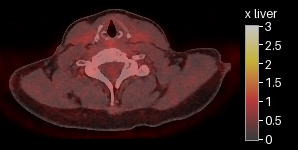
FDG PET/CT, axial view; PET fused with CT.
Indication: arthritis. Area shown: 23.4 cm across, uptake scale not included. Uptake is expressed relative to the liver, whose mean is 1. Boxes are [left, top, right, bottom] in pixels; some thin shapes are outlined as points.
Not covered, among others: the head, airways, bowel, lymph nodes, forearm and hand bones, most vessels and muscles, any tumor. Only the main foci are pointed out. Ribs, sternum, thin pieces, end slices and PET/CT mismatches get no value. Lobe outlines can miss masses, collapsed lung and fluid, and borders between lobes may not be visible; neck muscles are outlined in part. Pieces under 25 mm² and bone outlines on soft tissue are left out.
Level of the lower cervical spine.
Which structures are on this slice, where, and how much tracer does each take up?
Anatomy and uptake:
Left paraspinal muscles (part): [121, 82, 148, 105]; about 0.4 x liver
Right paraspinal muscles (part): [79, 82, 104, 105]; about 0.4 x liver
Vertebrae (parts of two levels): outline 105,49 118,49 127,58 144,55 135,60 137,71 121,80 114,91 112,104 109,86 85,73 84,65 76,64 78,60 91,62 98,52 and [136, 65, 149, 74]